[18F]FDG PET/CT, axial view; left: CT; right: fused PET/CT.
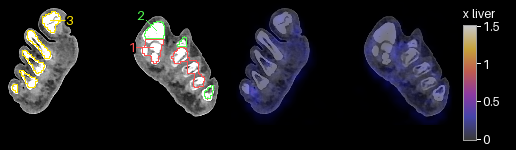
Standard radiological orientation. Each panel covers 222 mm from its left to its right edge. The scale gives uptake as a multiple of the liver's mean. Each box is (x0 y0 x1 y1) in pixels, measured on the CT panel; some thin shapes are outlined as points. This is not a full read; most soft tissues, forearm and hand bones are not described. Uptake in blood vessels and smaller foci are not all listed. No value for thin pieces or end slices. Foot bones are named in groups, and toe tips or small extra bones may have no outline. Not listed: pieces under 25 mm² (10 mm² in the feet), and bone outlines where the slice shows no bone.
The slice passes through the ankles or feet.
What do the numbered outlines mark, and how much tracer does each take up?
1: left metatarsal bones, mean uptake 0.1 times the liver's
2: left toe bones, mean uptake 0.1 times the liver's
3: right toe bones, mean uptake 0.1 times the liver's